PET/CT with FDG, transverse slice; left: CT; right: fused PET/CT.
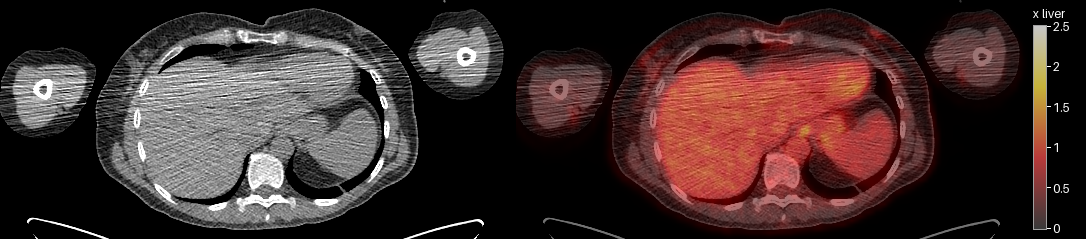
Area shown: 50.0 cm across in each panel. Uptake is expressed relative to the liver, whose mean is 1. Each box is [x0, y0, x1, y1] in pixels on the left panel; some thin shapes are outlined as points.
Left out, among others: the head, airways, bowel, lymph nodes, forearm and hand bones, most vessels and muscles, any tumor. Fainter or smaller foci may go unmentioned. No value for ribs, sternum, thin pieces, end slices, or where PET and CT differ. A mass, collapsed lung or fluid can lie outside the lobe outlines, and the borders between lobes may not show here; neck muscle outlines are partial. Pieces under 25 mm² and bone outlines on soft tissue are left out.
Lower chest and upper abdomen.
Structures:
Liver: [141, 59, 300, 197]; here 1.0 times the whole liver's mean
Lower lobe of the left lung: outline 382,138 383,148 372,171 355,187 338,196 304,196 290,184 285,173 292,158 295,174 307,185 313,188 338,186 360,174 370,164 and [365, 94, 383, 125]
Lower lobe of the right lung: outline 245,158 248,158 248,161 243,177 228,199 217,204 202,204 186,199 205,200 228,192 236,184
Middle lobe of the right lung: outline 204,43 221,47 212,53 190,56 163,68 164,63 177,56 183,49 and [232, 43, 251, 48]
Upper lobe of the left lung: [359, 71, 377, 94]
Spleen: [308, 109, 375, 176]; about 0.8 x liver
Stomach with its contents: [296, 119, 326, 147]
Heart muscle: [315, 58, 351, 102]
Left ventricle: [331, 64, 347, 83]
Right ventricle: [280, 53, 331, 85]; about 0.7 x liver
Aorta: [272, 137, 294, 157]; about 0.9 x liver
IVC: [242, 128, 260, 145]
Left paraspinal muscles: [272, 204, 319, 220]; about 0.3 x liver
Right paraspinal muscles: [221, 206, 263, 220]; about 0.3 x liver
Left humerus: [457, 47, 475, 65]; about 0.3 x liver
Right humerus: [33, 79, 52, 99]; about 0.3 x liver
Sternum: [243, 32, 278, 42]
Vertebra: [248, 155, 282, 188] and [237, 195, 294, 211]; about 0.7 x liver
Right ribs: [163, 49, 180, 60] and [140, 81, 148, 94] and [134, 110, 139, 126] and [138, 143, 145, 160] and [155, 184, 174, 203] and [209, 203, 226, 209]
Left ribs: [371, 70, 379, 83] and [380, 96, 387, 108] and [385, 121, 388, 137] and [368, 160, 382, 182] and [315, 200, 336, 205]